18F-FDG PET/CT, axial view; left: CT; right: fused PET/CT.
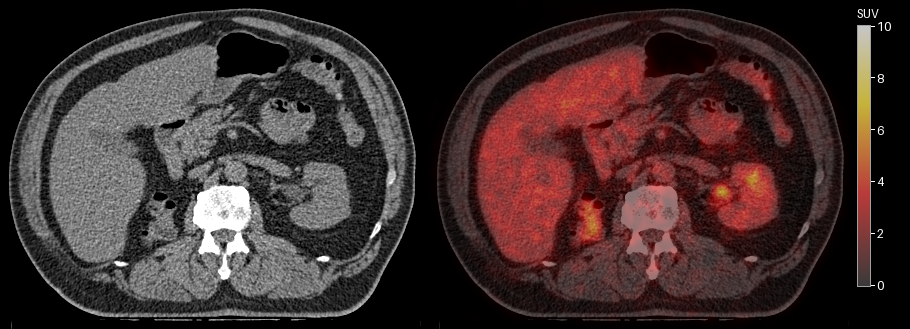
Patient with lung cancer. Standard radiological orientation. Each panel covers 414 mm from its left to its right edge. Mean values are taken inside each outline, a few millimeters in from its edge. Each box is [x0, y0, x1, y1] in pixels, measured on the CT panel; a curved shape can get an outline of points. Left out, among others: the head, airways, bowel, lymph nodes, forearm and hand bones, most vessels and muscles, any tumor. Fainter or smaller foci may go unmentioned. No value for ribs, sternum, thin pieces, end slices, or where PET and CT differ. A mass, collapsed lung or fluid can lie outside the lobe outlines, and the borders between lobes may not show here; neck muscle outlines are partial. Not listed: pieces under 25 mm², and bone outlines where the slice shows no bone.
The slice passes through the abdomen.
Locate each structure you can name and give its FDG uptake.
Gallbladder [91, 130, 137, 153]: SUVmean 1.5. The left kidney is at [290, 162, 349, 229], SUVmean 3.3. The liver is at [48, 45, 215, 261], SUVmean 2.9. The pancreas is at [181, 105, 232, 161], SUVmean 2.2. Stomach [179, 30, 289, 115]: SUVmean 0.7. Aorta, [224, 161, 246, 181], SUVmean 2.5. The inferior vena cava is at [188, 164, 207, 178]. The portal and splenic vein is at [210, 122, 241, 135]. Left deep back muscles [233, 245, 315, 295]: SUVmean 0.8. Right deep back muscles [133, 253, 215, 297]: SUVmean 0.8. Left psoas at [253, 204, 261, 230]. Right psoas at [184, 213, 194, 232]. Vertebrae (parts of two levels) at [193, 185, 249, 252] and [235, 233, 247, 252] and [227, 241, 240, 253] and [207, 244, 218, 252] and [219, 256, 229, 278]. Right rib: [115, 261, 126, 264]. Left ribs: [387, 170, 394, 183] and [370, 222, 380, 237] and [318, 256, 329, 260].
On PET there is increased uptake at [288, 186, 301, 198] and [316, 169, 336, 195], in or next to the left kidney (highest among them: peak SUV 6.8 in this picture).
Further areas of uptake in the abdomen or pelvis: [156, 204, 170, 238]; peak SUV 5.7 in this picture.